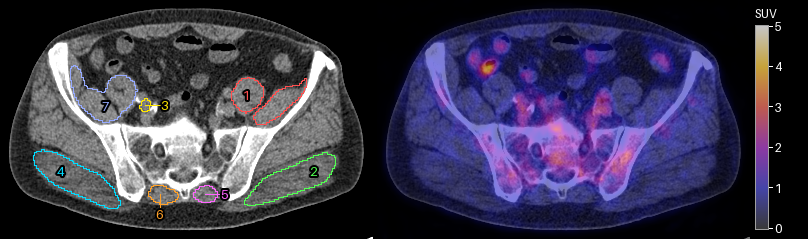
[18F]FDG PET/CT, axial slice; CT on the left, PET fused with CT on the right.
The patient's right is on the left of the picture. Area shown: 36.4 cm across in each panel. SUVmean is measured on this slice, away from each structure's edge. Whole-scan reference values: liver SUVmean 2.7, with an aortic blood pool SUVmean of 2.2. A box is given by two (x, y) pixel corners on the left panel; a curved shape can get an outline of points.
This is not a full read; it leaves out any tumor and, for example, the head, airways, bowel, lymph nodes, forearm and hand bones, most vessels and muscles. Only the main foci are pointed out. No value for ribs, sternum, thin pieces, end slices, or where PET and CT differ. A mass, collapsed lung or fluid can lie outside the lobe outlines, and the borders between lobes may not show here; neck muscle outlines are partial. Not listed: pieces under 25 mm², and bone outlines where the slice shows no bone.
The slice passes through the pelvis.
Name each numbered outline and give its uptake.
1: left psoas and iliacus, SUVmean 0.7
2: left gluteus maximus, SUVmean 0.6
3: right iliac vein
4: right gluteus maximus, SUVmean 0.6
5: left deep back muscles, SUVmean 0.7
6: right deep back muscles, SUVmean 0.8
7: right iliopsoas, SUVmean 0.7
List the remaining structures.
Left iliac artery: (224, 88)-(230, 97)
Right iliac artery: (135, 92)-(146, 102)
Left iliac vein: (222, 101)-(235, 116)
Left gluteus medius: (259, 78)-(338, 168); SUVmean 0.8
Right gluteus medius: (30, 86)-(109, 168); SUVmean 0.7
Right gluteus minimus: outline (47, 71) (52, 77) (58, 93) (66, 101) (67, 107) (77, 119) (71, 119) (59, 107) (58, 101) (48, 85)
Left ilium: outline (315, 51) (326, 55) (335, 67) (321, 69) (309, 96) (264, 146) (246, 190) (234, 199) (227, 199) (222, 182) (241, 150) (247, 129) (275, 125) (298, 102) (307, 87); SUVmean 1.7
Right ilium: outline (61, 41) (67, 46) (67, 73) (77, 104) (102, 125) (120, 125) (124, 150) (144, 185) (138, 201) (119, 194) (115, 169) (101, 138) (74, 113) (59, 90) (48, 51); SUVmean 1.4
Sacrum: (122, 117)-(243, 197); SUVmean 1.7